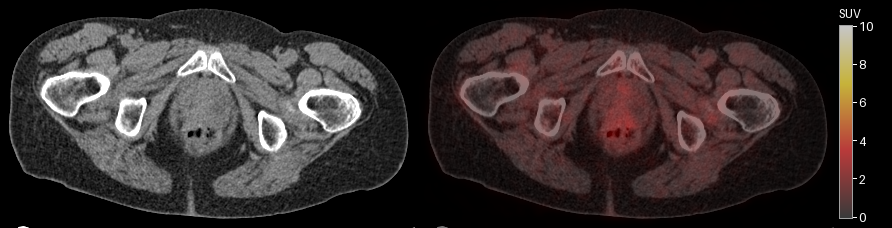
PET/CT with FDG, transverse slice; CT on the left, PET fused with CT on the right.
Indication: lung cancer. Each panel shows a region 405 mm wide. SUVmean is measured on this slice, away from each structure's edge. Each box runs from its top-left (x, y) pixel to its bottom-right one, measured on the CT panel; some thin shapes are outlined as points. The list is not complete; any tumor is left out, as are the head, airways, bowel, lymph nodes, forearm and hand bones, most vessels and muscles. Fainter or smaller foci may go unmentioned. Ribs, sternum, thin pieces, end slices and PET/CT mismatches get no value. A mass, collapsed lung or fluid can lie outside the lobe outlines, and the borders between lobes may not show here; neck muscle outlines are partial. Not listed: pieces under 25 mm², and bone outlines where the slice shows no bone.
Pelvis.
Anatomy and uptake:
Right femoral artery: (123, 37) to (128, 44)
Left gluteus maximus: (217, 145) to (321, 197); SUVmean 0.7
Right gluteus maximus: (72, 129) to (168, 191); SUVmean 0.6
Left iliopsoas: (300, 69) to (319, 87); SUVmean 1.0
Right iliopsoas: (89, 49) to (115, 68); SUVmean 1.1
Left ischium: (257, 111) to (285, 151); SUVmean 1.0
Left pubic bone: (208, 51) to (235, 84); SUVmean 1.1
Right ischium: (116, 98) to (145, 136); SUVmean 1.0
Right pubic bone: (177, 51) to (205, 76); SUVmean 1.3
Left femur: (298, 88) to (360, 132); SUVmean 0.5
Right femur: (41, 71) to (110, 116); SUVmean 0.5